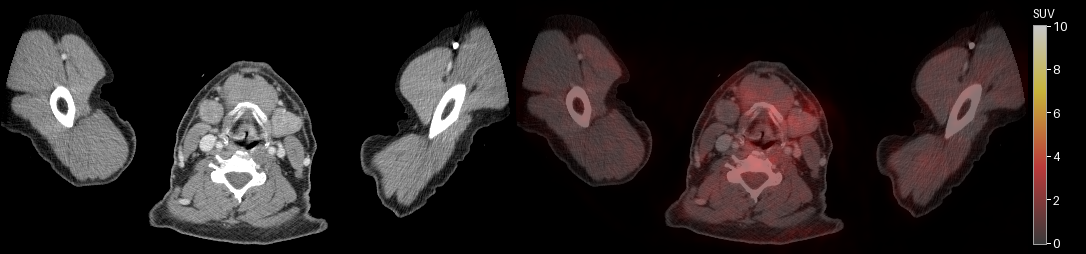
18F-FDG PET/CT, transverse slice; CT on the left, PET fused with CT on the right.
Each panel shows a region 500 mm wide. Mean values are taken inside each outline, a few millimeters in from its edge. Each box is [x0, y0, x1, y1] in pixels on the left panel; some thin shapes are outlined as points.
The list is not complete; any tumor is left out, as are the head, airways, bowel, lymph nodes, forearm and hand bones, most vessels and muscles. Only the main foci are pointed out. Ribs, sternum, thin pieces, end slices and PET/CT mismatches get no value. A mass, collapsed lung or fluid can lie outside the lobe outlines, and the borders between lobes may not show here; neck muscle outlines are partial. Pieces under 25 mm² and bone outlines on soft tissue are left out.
Level of the middle cervical spine.
Left deep back muscles (part): [246, 196, 257, 208]. Right humerus [50, 85, 74, 126]: SUVmean 1.1. The cervical vertebra is at outline 217,156 221,159 232,156 246,161 251,159 256,164 254,171 265,173 265,180 249,186 238,201 227,184 212,180 211,173 215,169 209,164 223,168.